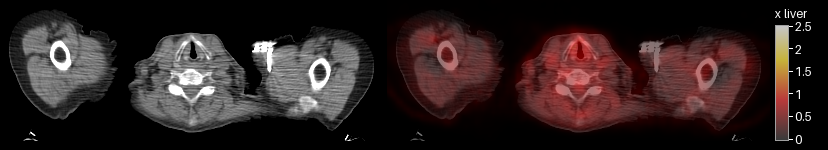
[18F]FDG PET/CT, axial slice; left: CT; right: fused PET/CT.
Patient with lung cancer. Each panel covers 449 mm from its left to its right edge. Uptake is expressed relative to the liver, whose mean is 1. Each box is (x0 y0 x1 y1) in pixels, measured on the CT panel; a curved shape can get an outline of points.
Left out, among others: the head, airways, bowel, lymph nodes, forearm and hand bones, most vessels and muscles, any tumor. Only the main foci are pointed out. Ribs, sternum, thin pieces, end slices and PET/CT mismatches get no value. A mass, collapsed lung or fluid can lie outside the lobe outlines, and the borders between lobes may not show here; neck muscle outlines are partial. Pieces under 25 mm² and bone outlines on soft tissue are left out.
Lower neck.
[{"structure": "left deep back muscles (part)", "location": "(197 100 216 118)", "uptake": "mean uptake 0.6 times the liver's"}, {"structure": "right deep back muscles (part)", "location": "(161 96 184 116)", "uptake": "mean uptake 0.5 times the liver's"}, {"structure": "left humerus", "location": "(309 58 329 89)", "uptake": "mean uptake 0.5 times the liver's"}, {"structure": "right humerus", "location": "(50 41 69 70)", "uptake": "mean uptake 0.5 times the liver's"}, {"structure": "left scapula", "location": "(302 97 315 105)"}, {"structure": "cervical vertebrae (parts of two levels)", "location": "(167 69 210 84) and (169 85 182 92) and (198 86 214 95) and (170 90 184 96)", "uptake": "mean uptake 0.6 times the liver's"}]